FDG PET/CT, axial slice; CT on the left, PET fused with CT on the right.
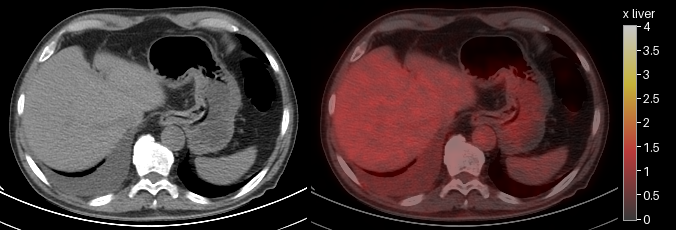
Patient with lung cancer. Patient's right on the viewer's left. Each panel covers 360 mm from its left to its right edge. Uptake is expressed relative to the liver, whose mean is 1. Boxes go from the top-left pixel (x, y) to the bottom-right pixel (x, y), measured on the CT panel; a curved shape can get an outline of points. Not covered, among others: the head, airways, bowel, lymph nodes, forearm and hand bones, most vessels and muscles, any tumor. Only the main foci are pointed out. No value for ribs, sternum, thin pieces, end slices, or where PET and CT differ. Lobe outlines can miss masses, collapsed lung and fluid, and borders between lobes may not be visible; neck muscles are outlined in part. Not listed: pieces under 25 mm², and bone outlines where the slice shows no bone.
Level of the lung bases and upper abdomen.
| Structure | Location | Uptake |
|---|---|---|
| liver | (23, 45) to (165, 169) | here 1.0 times the whole liver's mean |
| lower lobe of the left lung | outline (184, 162) (194, 178) (213, 187) (225, 188) (225, 193) (208, 196) (189, 189) (178, 173) (178, 168) | - |
| upper lobe of the left lung | (241, 36) to (263, 57) | - |
| spleen | (195, 147) to (257, 183) | about 0.6 x liver |
| stomach with its contents | (146, 35) to (240, 153) | about 0.5 x liver |
| aorta | (160, 126) to (184, 149) | about 0.9 x liver |
| IVC | (125, 115) to (140, 128) | - |
| left paraspinal muscles | (158, 193) to (192, 209) | about 0.3 x liver |
| right paraspinal muscles | (112, 193) to (149, 208) | about 0.3 x liver |
| vertebra | (134, 142) to (171, 175) and (129, 180) to (177, 197) | - |
| right ribs | (40, 47) to (52, 61) and (18, 94) to (23, 114) and (26, 156) to (47, 184) and (91, 194) to (114, 204) | - |
| left ribs | (266, 54) to (277, 71) and (282, 110) to (288, 133) and (234, 171) to (265, 198) and (186, 192) to (206, 203) | - |